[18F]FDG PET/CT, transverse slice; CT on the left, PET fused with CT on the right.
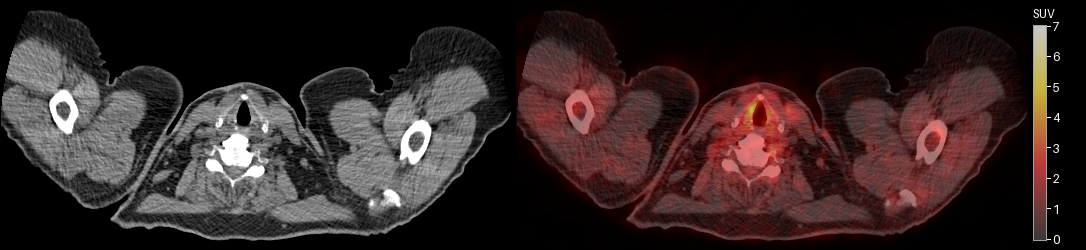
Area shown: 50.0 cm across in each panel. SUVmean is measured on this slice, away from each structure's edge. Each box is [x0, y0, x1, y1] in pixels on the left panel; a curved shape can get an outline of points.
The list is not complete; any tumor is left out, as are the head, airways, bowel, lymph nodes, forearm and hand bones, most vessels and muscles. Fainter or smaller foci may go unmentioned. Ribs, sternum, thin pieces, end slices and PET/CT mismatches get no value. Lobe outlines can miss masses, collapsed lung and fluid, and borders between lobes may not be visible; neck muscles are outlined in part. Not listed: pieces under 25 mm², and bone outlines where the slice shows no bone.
The slice passes through the middle of the neck.
On this slice:
- Left deep back muscles (part): [240, 181, 265, 206]; SUVmean 1.0
- Right deep back muscles (part): [200, 183, 220, 202]; SUVmean 0.9
- Left clavicle: [369, 200, 374, 208]
- Left humerus: [400, 121, 429, 165]; SUVmean 1.7
- Right humerus: [50, 91, 77, 134]; SUVmean 1.6
- Left scapula: [382, 189, 400, 206]
- Cervical vertebrae (parts of two levels): [208, 135, 267, 165] and [206, 160, 220, 169] and [249, 167, 263, 169] and [246, 169, 263, 175]; SUVmean 2.0
A focus of increased uptake lies in the middle of the neck, near the midline, in front of the spine, at [231, 101, 240, 116]; peak SUV 5.5 in this picture.